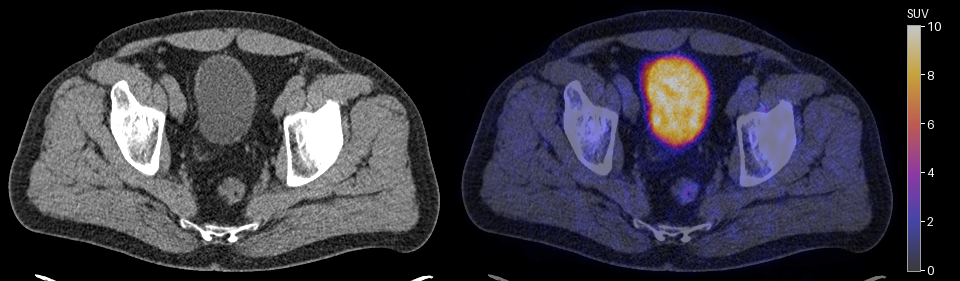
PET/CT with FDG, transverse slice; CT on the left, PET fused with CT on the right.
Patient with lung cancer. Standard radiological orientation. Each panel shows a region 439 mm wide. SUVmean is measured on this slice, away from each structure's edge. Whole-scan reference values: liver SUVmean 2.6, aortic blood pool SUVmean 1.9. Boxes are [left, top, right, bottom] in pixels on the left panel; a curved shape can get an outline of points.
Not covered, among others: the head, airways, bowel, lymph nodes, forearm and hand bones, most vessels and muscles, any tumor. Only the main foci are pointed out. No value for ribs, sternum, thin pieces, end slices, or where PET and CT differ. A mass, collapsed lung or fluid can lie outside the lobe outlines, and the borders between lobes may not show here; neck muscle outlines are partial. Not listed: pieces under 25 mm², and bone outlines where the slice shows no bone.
Pelvis.
The urinary bladder is at [195, 57, 255, 143], peak over SUV 10, where the scale ends. Left external iliac or femoral artery: [285, 75, 306, 91]. Right external iliac artery: [160, 75, 178, 93]. The left external iliac vein is at [273, 91, 290, 116]. Right external iliac vein [170, 91, 186, 116]: SUVmean about 0.9, well below the liver. Left gluteus maximus [242, 184, 415, 254]: SUVmean about 0.6. The right gluteus maximus is at [33, 161, 187, 250], SUVmean about 0.6. The left gluteus medius is at [336, 109, 407, 197], SUVmean about 0.9. Right gluteus medius [45, 97, 102, 182]: SUVmean about 0.8. The left gluteus minimus is at outline 362,103 369,108 366,150 346,176 322,187 320,183 333,170 350,139 354,108, SUVmean about 0.9. Right gluteus minimus [80, 89, 125, 165]: SUVmean about 0.8. Left iliopsoas [288, 75, 364, 108]: SUVmean about 0.8. Right iliopsoas, [99, 63, 166, 108], SUVmean about 0.8. Left ilium and acetabulum, [283, 100, 343, 185], SUVmean about 1.1. Right ilium [111, 81, 164, 174]: SUVmean about 1.3. Sacrum: outline 182,218 200,228 207,225 238,228 253,223 256,223 256,228 237,231 236,240 228,239 229,233 221,236 213,233 210,239 205,239 192,225 182,227.